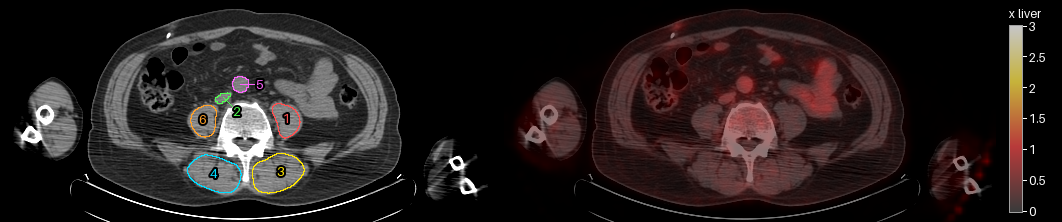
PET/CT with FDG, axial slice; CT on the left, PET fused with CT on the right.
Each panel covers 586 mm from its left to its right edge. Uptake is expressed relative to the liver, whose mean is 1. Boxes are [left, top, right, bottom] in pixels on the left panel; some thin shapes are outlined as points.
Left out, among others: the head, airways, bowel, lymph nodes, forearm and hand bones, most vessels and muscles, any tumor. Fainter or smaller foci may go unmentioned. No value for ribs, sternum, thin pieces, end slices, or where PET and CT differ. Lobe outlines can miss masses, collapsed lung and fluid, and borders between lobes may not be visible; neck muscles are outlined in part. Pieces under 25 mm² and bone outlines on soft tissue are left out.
Abdomen.
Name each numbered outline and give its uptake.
1: left psoas muscle, about 0.2 x liver
2: IVC
3: left paraspinal muscles, about 0.3 x liver
4: right paraspinal muscles, about 0.3 x liver
5: aorta, about 0.8 x liver
6: right psoas muscle, about 0.3 x liver
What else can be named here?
Vertebra: [213, 103, 273, 181]; about 0.5 x liver